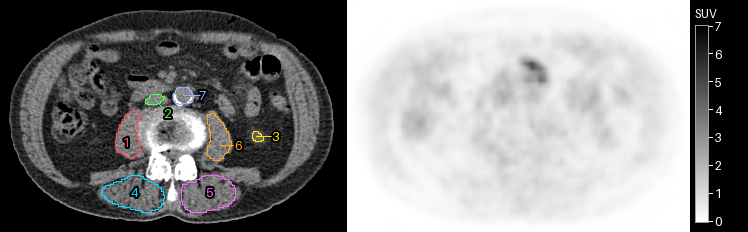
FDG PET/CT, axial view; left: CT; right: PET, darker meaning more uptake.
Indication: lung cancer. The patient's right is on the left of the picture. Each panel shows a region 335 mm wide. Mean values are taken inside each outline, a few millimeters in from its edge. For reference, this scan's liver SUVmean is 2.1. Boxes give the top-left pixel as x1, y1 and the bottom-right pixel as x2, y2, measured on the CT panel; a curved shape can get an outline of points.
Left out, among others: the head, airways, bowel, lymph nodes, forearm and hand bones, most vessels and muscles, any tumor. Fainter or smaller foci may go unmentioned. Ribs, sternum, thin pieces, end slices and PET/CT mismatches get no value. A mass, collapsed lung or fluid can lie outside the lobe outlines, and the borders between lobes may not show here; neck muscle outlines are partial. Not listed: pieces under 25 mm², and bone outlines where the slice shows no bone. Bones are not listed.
The slice passes through the abdomen.
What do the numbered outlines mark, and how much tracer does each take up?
1: right psoas muscle, mean SUV 1.0
2: IVC
3: left kidney
4: right paraspinal muscles, mean SUV 0.7
5: left paraspinal muscles, mean SUV 0.8
6: left psoas muscle, mean SUV 0.8
7: aorta, mean SUV 1.6, below the liver